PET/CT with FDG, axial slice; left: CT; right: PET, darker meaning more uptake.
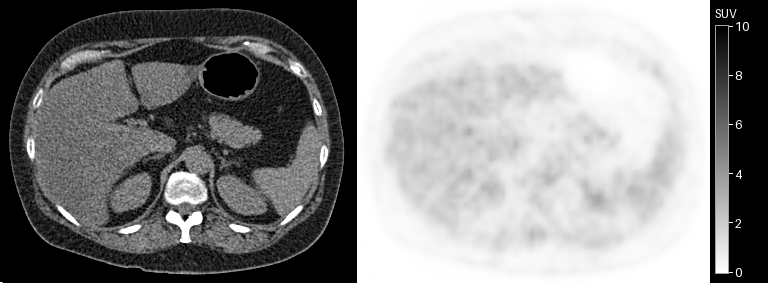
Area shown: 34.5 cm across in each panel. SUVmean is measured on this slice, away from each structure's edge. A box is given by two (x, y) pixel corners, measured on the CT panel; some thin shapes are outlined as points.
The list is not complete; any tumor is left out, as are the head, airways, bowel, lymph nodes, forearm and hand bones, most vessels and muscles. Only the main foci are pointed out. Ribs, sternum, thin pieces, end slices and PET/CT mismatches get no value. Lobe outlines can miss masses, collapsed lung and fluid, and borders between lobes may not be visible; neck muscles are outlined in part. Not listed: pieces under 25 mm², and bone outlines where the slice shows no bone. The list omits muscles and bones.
Abdomen.
[{"structure": "left adrenal gland", "location": "(218, 155)-(233, 167)"}, {"structure": "right adrenal gland", "location": "(143, 154)-(163, 161)"}, {"structure": "left kidney", "location": "(217, 174)-(265, 215)", "uptake": "SUVmean 2.3, above the liver"}, {"structure": "right kidney", "location": "(111, 172)-(151, 211)", "uptake": "SUVmean 2.0, similar to the liver"}, {"structure": "liver", "location": "(35, 60)-(199, 225)", "uptake": "SUVmean 1.9"}, {"structure": "pancreas", "location": "(208, 112)-(260, 145)", "uptake": "SUVmean 1.5, below the liver"}, {"structure": "spleen", "location": "(252, 125)-(320, 215)", "uptake": "SUVmean 2.0, similar to the liver"}, {"structure": "stomach", "location": "(198, 51)-(259, 99)", "uptake": "SUVmean 0.1, well below the liver"}, {"structure": "aorta", "location": "(184, 146)-(211, 173)", "uptake": "SUVmean 1.6, below the liver"}, {"structure": "inferior vena cava", "location": "(149, 134)-(173, 151)", "uptake": "SUVmean 1.8, similar to the liver"}, {"structure": "portal and splenic vein", "location": "(111, 120)-(147, 136) and (226, 142)-(240, 147)"}]